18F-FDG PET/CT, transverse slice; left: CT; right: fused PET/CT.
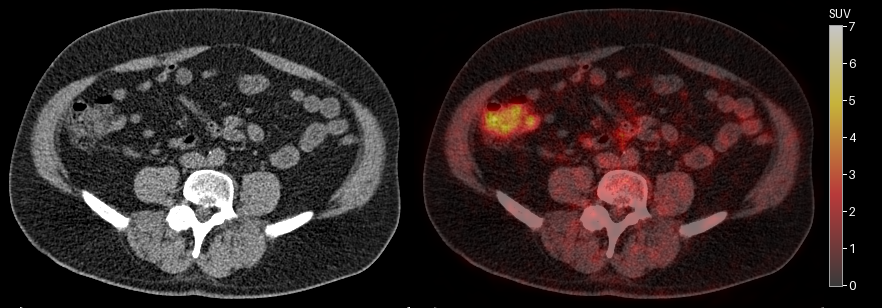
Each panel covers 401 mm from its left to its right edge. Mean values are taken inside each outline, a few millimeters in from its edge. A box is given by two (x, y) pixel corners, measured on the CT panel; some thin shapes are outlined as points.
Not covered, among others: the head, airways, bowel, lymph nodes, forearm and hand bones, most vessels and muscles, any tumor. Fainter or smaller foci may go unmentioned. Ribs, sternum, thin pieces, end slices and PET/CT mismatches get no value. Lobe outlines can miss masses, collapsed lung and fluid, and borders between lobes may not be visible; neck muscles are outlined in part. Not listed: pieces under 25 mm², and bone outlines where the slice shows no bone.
Level of the iliac crests.
Aorta, (207, 147)-(224, 165), SUVmean about 1.4. Inferior vena cava at (182, 152)-(203, 165). The left deep back muscles are at (204, 226)-(264, 276), SUVmean about 0.9. The right deep back muscles are at (130, 220)-(191, 269), SUVmean about 1.0. Left psoas (241, 172)-(277, 214): SUVmean about 1.2. The right psoas is at (136, 167)-(178, 202), SUVmean about 1.1. Left ilium (265, 210)-(312, 237): SUVmean about 0.9. Right ilium outline (81, 190) (92, 193) (102, 203) (127, 218) (127, 225) (118, 228) (104, 219) (85, 202): SUVmean about 0.9. The vertebrae (parts of two levels) are at (180, 170)-(235, 257) and (167, 207)-(178, 222), SUVmean about 1.8.
Further areas of uptake in the abdomen or pelvis: (73, 113)-(97, 131), (98, 108)-(105, 122) and (114, 117)-(118, 123); brightest of these: peak SUV 5.3 in this picture.